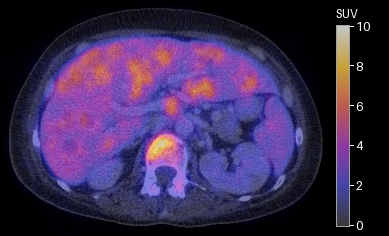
PET/CT with FDG, axial slice; fused image.
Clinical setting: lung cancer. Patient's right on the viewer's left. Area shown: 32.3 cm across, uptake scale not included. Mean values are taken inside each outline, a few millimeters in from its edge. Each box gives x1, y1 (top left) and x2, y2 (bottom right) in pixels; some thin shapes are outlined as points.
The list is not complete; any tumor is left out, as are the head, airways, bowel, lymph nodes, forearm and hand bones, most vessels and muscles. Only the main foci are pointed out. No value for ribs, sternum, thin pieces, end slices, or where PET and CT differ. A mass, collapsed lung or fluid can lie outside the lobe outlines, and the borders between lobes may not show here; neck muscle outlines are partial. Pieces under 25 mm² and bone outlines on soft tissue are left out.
The slice passes through the abdomen.
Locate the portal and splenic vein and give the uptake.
At x1=111 y1=98 x2=173 y2=115 and x1=167 y1=73 x2=195 y2=84 and x1=211 y1=110 x2=221 y2=121; SUVmean 2.5 outside the focus.
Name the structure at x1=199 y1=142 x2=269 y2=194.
Left kidney, SUVmean 1.9.
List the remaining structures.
Left deep back muscles: x1=173 y1=190 x2=224 y2=218; SUVmean 0.7
Aorta: x1=174 y1=116 x2=193 y2=135; SUVmean 2.4
Right deep back muscles: x1=100 y1=190 x2=158 y2=218; SUVmean 0.8
Pancreas: x1=214 y1=108 x2=241 y2=140; SUVmean 1.5
Left psoas: x1=191 y1=156 x2=196 y2=172
Right adrenal gland: x1=128 y1=139 x2=141 y2=147
Right psoas: x1=134 y1=156 x2=141 y2=174
Inferior vena cava: x1=139 y1=116 x2=163 y2=135
Vertebrae (parts of two levels): x1=142 y1=135 x2=187 y2=197 and x1=149 y1=184 x2=159 y2=195 and x1=168 y1=186 x2=176 y2=195; SUVmean 3.2 outside the focus
Stomach: x1=234 y1=96 x2=261 y2=120; SUVmean 2.1; in or next to it: peak SUV 5.6 in this picture
Liver: outline 127,38 172,38 182,42 213,42 233,48 263,68 267,75 264,89 224,100 199,101 194,99 199,96 209,99 215,95 213,82 206,76 196,81 188,79 184,91 180,84 196,73 176,72 168,75 141,103 111,101 110,107 119,115 152,118 139,128 129,146 97,163 78,184 67,183 43,157 40,121 45,107 54,90 63,96 83,84 88,92 94,86 107,85 116,61 124,53 122,45 112,43 104,50 91,48 113,39 and x1=59 y1=52 x2=85 y2=77 and x1=150 y1=60 x2=155 y2=65; SUVmean 3.3
Spleen: x1=253 y1=96 x2=293 y2=174; SUVmean 2.8
Left ribs: x1=296 y1=128 x2=303 y2=143 and x1=274 y1=175 x2=284 y2=188 and x1=240 y1=196 x2=250 y2=200
Right ribs: x1=33 y1=130 x2=38 y2=144 and x1=57 y1=181 x2=69 y2=189
Right kidney: x1=88 y1=158 x2=123 y2=189; SUVmean 1.9
There is a focus of increased uptake in the spine (peak SUV 9.3 in this picture), at x1=146 y1=135 x2=175 y2=161. Focal uptake at the edge of the portal and splenic vein, at x1=166 y1=98 x2=176 y2=114: peak SUV 6.6 in this picture.
There is also increased uptake at x1=58 y1=49 x2=111 y2=92, x1=127 y1=58 x2=152 y2=98, x1=187 y1=78 x2=214 y2=97, x1=153 y1=46 x2=172 y2=66, x1=108 y1=45 x2=119 y2=60 and x1=243 y1=76 x2=256 y2=85 (highest among them: peak SUV 7.2 in this picture).